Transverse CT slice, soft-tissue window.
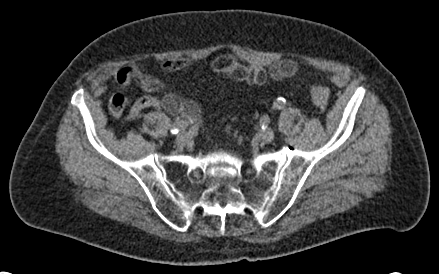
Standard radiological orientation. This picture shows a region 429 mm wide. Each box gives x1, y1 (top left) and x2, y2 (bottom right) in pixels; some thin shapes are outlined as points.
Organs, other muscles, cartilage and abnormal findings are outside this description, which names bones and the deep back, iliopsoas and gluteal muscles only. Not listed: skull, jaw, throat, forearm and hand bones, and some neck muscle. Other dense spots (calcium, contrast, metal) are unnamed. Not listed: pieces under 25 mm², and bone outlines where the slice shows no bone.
Pelvic level.
The left iliac bone is at outline 358,87 363,87 363,97 346,139 311,167 295,199 281,216 266,226 259,223 259,217 273,197 285,150 311,150 326,143 338,129. The right iliac bone is at outline 79,89 83,90 84,103 98,137 111,152 131,161 154,156 154,163 180,216 186,212 189,225 184,231 173,228 159,216 134,175 94,148 88,139 81,112 71,103 71,96. The sacrum is at x1=156 y1=152 x2=284 y2=229. The left paraspinal muscles are at x1=230 y1=218 x2=255 y2=237. The right paraspinal muscles are at x1=191 y1=217 x2=217 y2=237. Left gluteus maximus at x1=278 y1=180 x2=378 y2=232. Right gluteus maximus: x1=74 y1=190 x2=164 y2=234. Left gluteus medius at outline 378,109 386,113 389,127 383,168 374,172 350,172 307,186 308,178 319,167 361,139. Right gluteus medius: x1=56 y1=124 x2=140 y2=195. The left gluteus minimus is at outline 365,96 372,98 375,108 363,132 340,152 325,159 347,139. The right gluteus minimus is at outline 73,112 80,116 84,135 95,152 88,151 79,140 78,132 71,120 71,113. Left iliopsoas muscle at x1=278 y1=86 x2=355 y2=149. Right iliopsoas muscle at x1=93 y1=109 x2=170 y2=159.